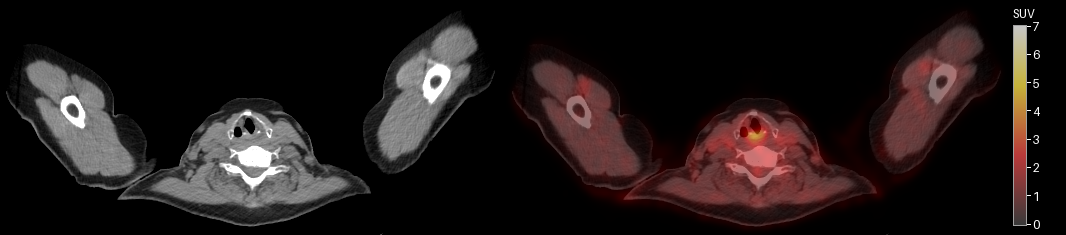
18F-FDG PET/CT, axial slice; CT on the left, PET fused with CT on the right.
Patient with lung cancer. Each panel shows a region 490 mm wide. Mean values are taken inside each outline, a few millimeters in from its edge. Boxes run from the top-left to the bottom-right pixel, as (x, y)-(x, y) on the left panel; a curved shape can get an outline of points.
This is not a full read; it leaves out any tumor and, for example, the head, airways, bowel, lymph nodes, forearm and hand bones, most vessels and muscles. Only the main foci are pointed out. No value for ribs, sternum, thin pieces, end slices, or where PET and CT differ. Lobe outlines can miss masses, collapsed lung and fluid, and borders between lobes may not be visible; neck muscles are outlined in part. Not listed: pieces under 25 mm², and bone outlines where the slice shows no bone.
Lower neck.
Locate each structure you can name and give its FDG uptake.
Left deep back muscles (part), (259, 181)-(286, 202), SUVmean about 1.2. Right deep back muscles (part), (214, 179)-(243, 201), SUVmean about 1.1. Left humerus (423, 63)-(449, 102): SUVmean about 0.7. Right humerus (61, 95)-(84, 128): SUVmean about 0.8. Cervical vertebrae (parts of two levels): (230, 147)-(278, 165) and (262, 158)-(269, 166) and outline (221, 164) (234, 165) (252, 179) (278, 165) (287, 168) (268, 174) (251, 186) (240, 174) (226, 170).